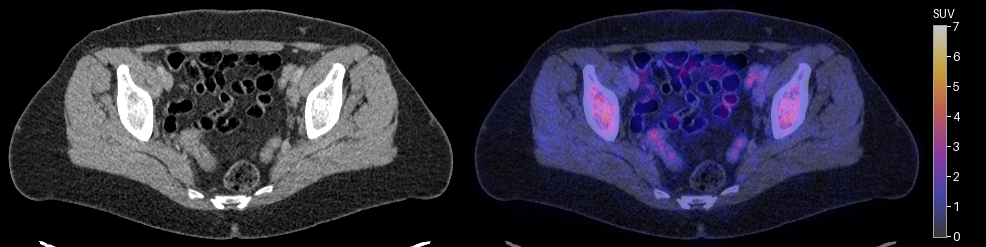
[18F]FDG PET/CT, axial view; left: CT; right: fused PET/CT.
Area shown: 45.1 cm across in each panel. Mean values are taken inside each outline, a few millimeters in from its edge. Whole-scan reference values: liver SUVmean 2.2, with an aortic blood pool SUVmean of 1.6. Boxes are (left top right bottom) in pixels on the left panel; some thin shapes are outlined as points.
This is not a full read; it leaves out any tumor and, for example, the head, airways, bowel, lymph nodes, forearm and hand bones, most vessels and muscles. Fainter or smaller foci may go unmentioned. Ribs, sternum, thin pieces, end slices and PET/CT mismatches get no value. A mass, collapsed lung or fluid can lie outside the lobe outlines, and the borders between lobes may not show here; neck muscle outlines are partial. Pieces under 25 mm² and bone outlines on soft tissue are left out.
Pelvic level.
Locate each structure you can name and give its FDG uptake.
Anatomy and uptake:
Left external iliac artery: (293 65 304 82)
Right external iliac artery: (157 65 163 73)
Left external iliac vein: (287 82 298 102)
Right external iliac vein: (162 73 172 89)
Left gluteus maximus: outline 385,131 389,131 393,146 392,155 386,161 337,170 292,195 280,193 282,180 320,151; mean SUV 0.6
Right gluteus maximus: outline 70,128 161,163 181,183 186,191 186,201 177,201 141,179 79,161 70,149; mean SUV 0.8
Left gluteus medius: (336 66 393 139); mean SUV 0.8
Right gluteus medius: (66 70 112 138); mean SUV 1.1
Left gluteus minimus: outline 356,65 363,68 361,95 343,129 333,132 350,90 351,70; mean SUV 0.6
Right gluteus minimus: outline 97,68 107,73 107,89 124,128 122,130 111,121 94,93 93,76; mean SUV 0.9
Left iliopsoas muscle: (299 48 353 92); mean SUV 0.9
Right iliopsoas muscle: (110 51 159 95); mean SUV 1.0
Left iliac bone: (305 63 344 138); mean SUV 2.3
Right iliac bone: (117 65 152 139); mean SUV 2.5
Sacrum: (211 196 250 209) and (254 185 272 195) and (188 190 202 198)